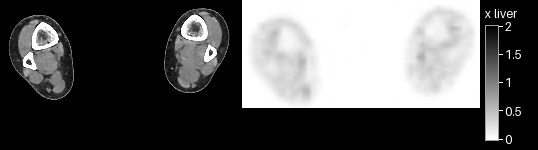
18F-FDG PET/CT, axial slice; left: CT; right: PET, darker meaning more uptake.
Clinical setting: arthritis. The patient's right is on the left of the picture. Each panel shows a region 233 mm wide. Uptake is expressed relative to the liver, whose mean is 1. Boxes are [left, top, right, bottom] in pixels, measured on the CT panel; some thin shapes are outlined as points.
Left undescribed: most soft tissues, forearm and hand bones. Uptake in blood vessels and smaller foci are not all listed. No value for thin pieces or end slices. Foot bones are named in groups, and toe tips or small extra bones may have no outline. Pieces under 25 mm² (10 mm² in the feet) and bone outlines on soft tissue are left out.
Lower legs.
Anatomy and uptake:
Left fibula: [205, 45, 216, 62]
Right fibula: [22, 52, 35, 70]
Left tibia: [180, 14, 209, 41]; mean uptake 0.1 times the liver's
Right tibia: [31, 22, 58, 50]; mean uptake 0.1 times the liver's